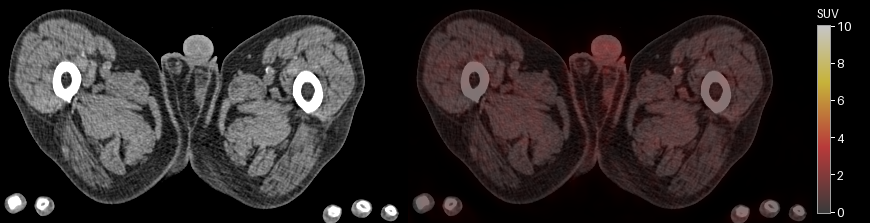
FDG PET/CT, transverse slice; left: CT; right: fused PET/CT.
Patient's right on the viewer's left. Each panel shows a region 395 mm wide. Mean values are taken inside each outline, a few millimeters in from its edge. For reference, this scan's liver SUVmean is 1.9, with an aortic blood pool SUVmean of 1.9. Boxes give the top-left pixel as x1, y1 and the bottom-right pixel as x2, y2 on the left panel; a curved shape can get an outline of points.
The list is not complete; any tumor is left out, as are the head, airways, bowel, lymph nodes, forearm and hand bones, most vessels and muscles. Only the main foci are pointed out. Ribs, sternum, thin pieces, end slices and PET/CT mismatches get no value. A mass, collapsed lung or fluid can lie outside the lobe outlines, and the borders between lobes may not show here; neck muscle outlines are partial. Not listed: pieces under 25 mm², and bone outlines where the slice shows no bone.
Level of the upper thighs, below the pelvic bones.
[{"structure": "left gluteus maximus", "location": "x1=270 y1=127 x2=317 y2=189", "uptake": "mean SUV 0.6"}, {"structure": "right gluteus maximus", "location": "x1=89 y1=167 x2=97 y2=175"}, {"structure": "left femur", "location": "x1=293 y1=70 x2=322 y2=113", "uptake": "mean SUV 0.7"}, {"structure": "right femur", "location": "x1=53 y1=61 x2=80 y2=101", "uptake": "mean SUV 0.5"}]